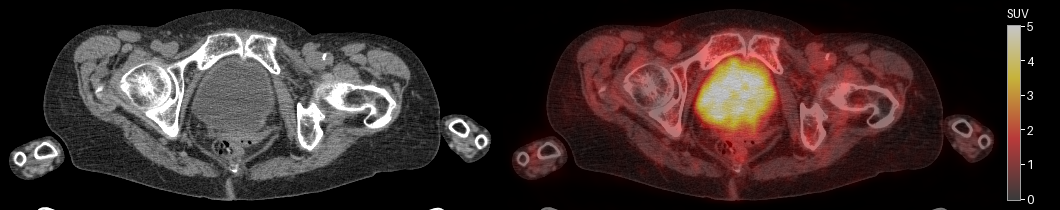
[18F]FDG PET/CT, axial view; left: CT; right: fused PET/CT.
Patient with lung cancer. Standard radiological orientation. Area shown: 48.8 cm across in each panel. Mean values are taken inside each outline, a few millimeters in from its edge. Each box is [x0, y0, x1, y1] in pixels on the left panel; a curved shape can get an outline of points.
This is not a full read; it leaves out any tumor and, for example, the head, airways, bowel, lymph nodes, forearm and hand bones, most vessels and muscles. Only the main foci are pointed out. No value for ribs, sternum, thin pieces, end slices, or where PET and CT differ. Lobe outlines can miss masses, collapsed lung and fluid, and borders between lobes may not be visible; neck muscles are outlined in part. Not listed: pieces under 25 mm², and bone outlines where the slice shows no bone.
The slice passes through the pelvis.
| Structure | Location | Uptake |
|---|---|---|
| urinary bladder | [192, 57, 271, 130] | peak above SUV 5, the top of the scale |
| left femoral artery | [322, 53, 332, 62] | - |
| right femoral artery | [151, 40, 161, 50] | - |
| left femoral vein | [304, 45, 321, 65] | - |
| right femoral vein | [162, 42, 177, 55] | - |
| left gluteus maximus | outline 350,129 363,129 366,133 326,165 309,172 266,179 253,175 255,166 261,163 307,156 336,134 | SUVmean 0.7 |
| right gluteus maximus | outline 101,111 124,117 162,145 209,166 212,173 207,176 185,175 153,161 134,147 115,125 101,118 | SUVmean 0.7 |
| right gluteus medius | [79, 66, 101, 104] | SUVmean 1.1 |
| right gluteus minimus | [99, 83, 107, 96] | - |
| left iliopsoas | [335, 63, 358, 79] | SUVmean 1.2 |
| right iliopsoas | [130, 48, 149, 59] | - |
| left ischium | [296, 102, 324, 150] | SUVmean 1.2 |
| left pubic bone | [245, 34, 280, 73] | SUVmean 1.6 |
| right acetabulum, ischium and pubic bone | outline 219,33 235,34 241,42 240,53 222,56 206,68 198,68 192,61 187,63 183,71 177,135 167,135 157,122 145,115 148,106 160,105 170,98 168,96 175,95 175,80 167,65 186,59 204,44 208,36 | SUVmean 1.2 |
| coccyx or lowest sacrum | [231, 166, 237, 172] | - |
| left femur | [323, 81, 395, 128] | SUVmean 0.8 |
| right femur | [117, 63, 170, 109] and [95, 85, 102, 99] | SUVmean 0.8 |